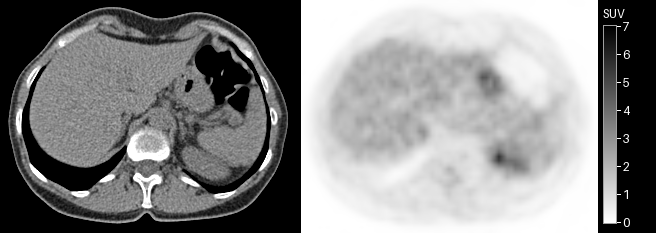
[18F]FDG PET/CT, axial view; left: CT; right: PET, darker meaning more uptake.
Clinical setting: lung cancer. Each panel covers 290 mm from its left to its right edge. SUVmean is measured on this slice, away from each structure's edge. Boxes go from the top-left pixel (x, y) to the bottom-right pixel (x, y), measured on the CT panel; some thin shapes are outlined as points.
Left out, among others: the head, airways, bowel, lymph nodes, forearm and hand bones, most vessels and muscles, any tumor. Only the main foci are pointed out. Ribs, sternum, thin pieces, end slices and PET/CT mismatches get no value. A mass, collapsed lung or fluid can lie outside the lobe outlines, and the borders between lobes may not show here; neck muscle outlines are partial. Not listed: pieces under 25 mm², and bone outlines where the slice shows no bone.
Level of the lung bases and upper abdomen.
On this slice:
Left adrenal: (180, 123) to (192, 140)
Right adrenal: (121, 113) to (129, 135)
Left kidney: (183, 147) to (226, 179); mean SUV 3.3
Liver: (29, 33) to (200, 165); mean SUV 2.1
Lower lobe of the left lung: outline (269, 116) (268, 145) (265, 157) (256, 171) (229, 191) (209, 191) (204, 186) (228, 186) (242, 178) (257, 162) (266, 142) and (238, 52) to (252, 68)
Lower lobe of the right lung: outline (35, 141) (53, 160) (80, 169) (106, 163) (125, 149) (119, 162) (88, 188) (70, 189) (49, 179) (33, 165) (26, 145) and (23, 72) to (40, 134); mean SUV 0.6
Spleen: (198, 95) to (265, 166); mean SUV 1.9
Stomach with its contents: (175, 66) to (214, 114); mean SUV 2.9; within 1 cm of its outline or inside it: SUV up to 4.6 here
Aorta: (149, 107) to (172, 128); mean SUV 1.7
IVC: (126, 106) to (134, 112)
Left paraspinal muscles: (153, 181) to (209, 211); mean SUV 0.8
Right paraspinal muscles: (89, 181) to (140, 208); mean SUV 0.8
Vertebra: (127, 133) to (169, 160) and (133, 173) to (159, 206)
Right ribs: (27, 69) to (37, 85) and (16, 110) to (22, 132) and (30, 164) to (46, 182) and (101, 175) to (114, 182) and (72, 190) to (88, 196)
Left ribs: (261, 78) to (268, 92) and (270, 109) to (277, 125) and (260, 150) to (271, 169) and (181, 176) to (197, 185) and (215, 192) to (232, 197)
On PET there is increased uptake at (193, 152) to (205, 163), in or next to the left kidney (SUV up to 5.5 here).